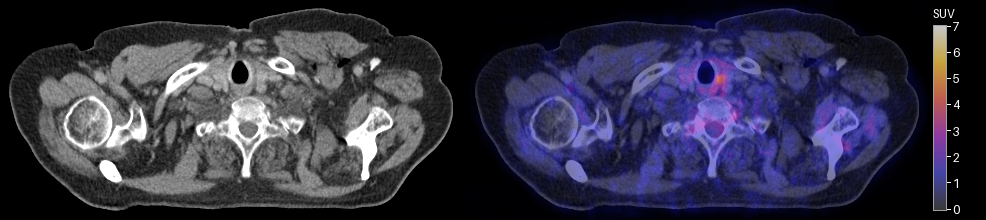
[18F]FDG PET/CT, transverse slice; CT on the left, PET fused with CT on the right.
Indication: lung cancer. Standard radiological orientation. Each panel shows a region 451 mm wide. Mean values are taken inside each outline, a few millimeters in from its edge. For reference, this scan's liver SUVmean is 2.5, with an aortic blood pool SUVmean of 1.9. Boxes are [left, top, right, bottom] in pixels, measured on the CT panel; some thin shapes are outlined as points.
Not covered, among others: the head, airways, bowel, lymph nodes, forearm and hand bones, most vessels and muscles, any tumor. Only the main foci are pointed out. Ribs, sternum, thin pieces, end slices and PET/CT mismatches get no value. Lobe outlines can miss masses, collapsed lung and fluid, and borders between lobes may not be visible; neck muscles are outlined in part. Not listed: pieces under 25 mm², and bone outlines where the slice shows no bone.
The slice passes through the thoracic inlet.
The left thyroid lobe is at [256, 71, 266, 88]. The right thyroid lobe is at [214, 71, 227, 91]. Left deep back muscles [255, 142, 286, 175]: SUVmean about 1.2. Right deep back muscles [208, 140, 238, 170]: SUVmean about 1.0. The left clavicle is at [267, 57, 294, 74], SUVmean about 1.0. Right clavicle outline 199,62 208,65 165,95 169,79 178,70: SUVmean about 0.8. Right humerus [63, 96, 112, 149]: SUVmean about 0.6. Left scapula [345, 107, 392, 179]: SUVmean about 1.4. Right scapula [102, 110, 146, 147] and [99, 160, 120, 181]: SUVmean about 1.0. Vertebrae (parts of two levels) [232, 97, 264, 115] and outline 235,113 239,116 264,114 268,122 287,131 284,138 267,136 258,143 249,157 249,175 242,175 244,156 234,139 226,135 208,135 212,127: SUVmean about 1.6. Right rib: [196, 122, 214, 135]. Left rib: [279, 117, 303, 133].
Focal uptake in the lower neck, near the midline, next to the left thyroid lobe, at [250, 75, 257, 83]: peak SUV 4.4 in this picture.